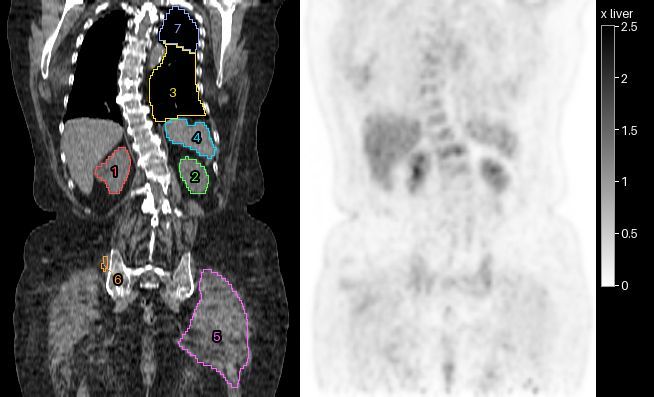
[18F]FDG PET/CT, coronal reformat; CT on the left, PET in inverted gray scale on the right.
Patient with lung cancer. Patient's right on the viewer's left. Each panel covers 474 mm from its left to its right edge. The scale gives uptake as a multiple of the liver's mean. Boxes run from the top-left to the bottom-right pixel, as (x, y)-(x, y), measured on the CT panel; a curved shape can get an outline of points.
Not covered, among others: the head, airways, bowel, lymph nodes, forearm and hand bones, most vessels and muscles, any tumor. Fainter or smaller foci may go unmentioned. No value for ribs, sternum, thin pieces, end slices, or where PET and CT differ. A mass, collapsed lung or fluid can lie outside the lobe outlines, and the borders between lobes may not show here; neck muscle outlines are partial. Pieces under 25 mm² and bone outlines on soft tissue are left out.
The plane lies in the back part of the trunk.
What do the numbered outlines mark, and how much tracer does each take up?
1: right kidney, about 1.0 x liver
2: left kidney, about 1.1 x liver
3: lower lobe of the left lung, about 0.4 x liver
4: spleen, about 0.8 x liver
5: left gluteus maximus, about 0.3 x liver
6: right gluteus medius
7: upper lobe of the left lung, about 0.3 x liver
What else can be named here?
Liver: (62, 119)-(121, 196); mean uptake on this slice 1.0 times the whole liver's mean
Lower lobe of the right lung: (64, 44)-(121, 124); about 0.3 x liver
Upper lobe of the right lung: (82, 9)-(126, 49); about 0.3 x liver
Aorta: (149, 44)-(165, 68)
Left paraspinal muscles: (155, 216)-(193, 268) and (154, 0)-(158, 2); about 0.2 x liver
Right paraspinal muscles: (112, 206)-(148, 265) and (130, 0)-(142, 5); about 0.2 x liver
Right gluteus maximus: (49, 269)-(102, 387); about 0.4 x liver
Left gluteus medius: (193, 259)-(198, 268)
Left psoas muscle: (172, 175)-(180, 199)
Right psoas muscle: (134, 172)-(140, 183)
Left iliac bone: (174, 253)-(192, 299); about 0.7 x liver
Right iliac bone: (106, 250)-(126, 296); about 0.6 x liver
Sacrum: (120, 266)-(178, 296); about 0.6 x liver
Left humerus: (229, 0)-(241, 5)
Left scapula: outline (204, 0) (228, 0) (234, 6) (231, 13) (228, 46) (222, 53) (220, 87) (218, 87) (217, 78) (221, 62) (221, 13) (213, 5) (207, 5); about 0.4 x liver
Right scapula: outline (66, 0) (82, 0) (82, 2) (80, 5) (73, 5) (63, 16) (57, 37) (50, 50) (47, 74) (46, 77) (43, 77) (41, 68) (42, 53) (50, 34) (61, 21)
Vertebrae (parts of 16 levels): (160, 0)-(168, 5) and (141, 3)-(156, 12) and (131, 6)-(143, 21) and (149, 13)-(157, 21) and (135, 22)-(138, 33) and (144, 28)-(151, 40) and (126, 38)-(146, 55) and (122, 53)-(140, 68) and (119, 66)-(139, 80) and (119, 84)-(138, 96) and (122, 100)-(143, 115) and (125, 109)-(147, 130) and (130, 125)-(154, 146) and (136, 141)-(162, 162) and (141, 153)-(169, 177) and (160, 178)-(168, 193) and outline (145, 184) (148, 184) (152, 197) (152, 212) (148, 212) (146, 193) (135, 193) (134, 196) (131, 196) (132, 191) (137, 191) (138, 188) (144, 188) and (141, 200)-(145, 212) and (164, 200)-(171, 212) and (151, 209)-(157, 224) and (174, 209)-(181, 215) and (150, 231)-(154, 246) and (149, 247)-(151, 255); about 0.8 x liver
Right ribs: (96, 3)-(106, 12) and (123, 3)-(131, 12) and (84, 19)-(91, 27) and (128, 19)-(132, 27) and (125, 31)-(129, 40) and (76, 34)-(82, 46) and (72, 53)-(76, 65) and (69, 75)-(72, 83) and (64, 97)-(67, 108) and (59, 122)-(62, 133) and (61, 153)-(63, 162) and (68, 181)-(72, 187)
Left ribs: (169, 0)-(191, 8) and (160, 13)-(163, 18) and (196, 13)-(201, 21) and (153, 25)-(157, 33) and (200, 25)-(204, 37) and (147, 38)-(150, 46) and (199, 38)-(203, 49) and (197, 50)-(203, 62) and (196, 66)-(200, 77) and (198, 84)-(202, 93) and (204, 103)-(209, 112) and (214, 131)-(218, 143) and (214, 163)-(217, 174)